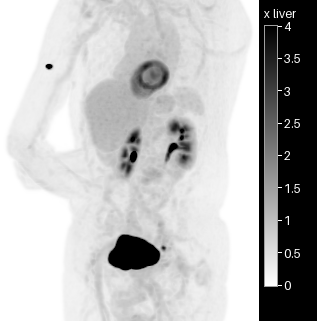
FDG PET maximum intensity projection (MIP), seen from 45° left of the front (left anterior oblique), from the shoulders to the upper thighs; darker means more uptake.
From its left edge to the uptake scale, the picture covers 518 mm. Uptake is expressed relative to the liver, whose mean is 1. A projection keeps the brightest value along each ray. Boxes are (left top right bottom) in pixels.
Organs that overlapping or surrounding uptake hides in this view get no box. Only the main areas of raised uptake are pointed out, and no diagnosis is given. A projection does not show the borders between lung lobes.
| Structure | Location | Uptake |
|---|---|---|
| heart | (110 51 171 101) | peak uptake 3.7 times the liver's mean |
| liver | (83 79 153 158) | projected value about 1.1 x the liver's mean |
| spleen | (169 85 206 117) | projected value about 0.8 x the liver's mean |
| left kidney | (161 111 199 173) | peak above 4 times the liver's mean, the top of the scale |
| right kidney | (111 123 145 187) | peak above 4 times the liver's mean, the top of the scale |
| urinary bladder | (106 233 161 272) | peak above 4 times the liver's mean, the top of the scale |
Focal uptake in or next to an arm or hand, at (44 63 54 69): peak above 4 times the liver's mean, the top of the scale.